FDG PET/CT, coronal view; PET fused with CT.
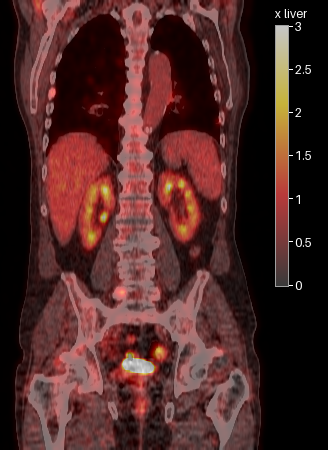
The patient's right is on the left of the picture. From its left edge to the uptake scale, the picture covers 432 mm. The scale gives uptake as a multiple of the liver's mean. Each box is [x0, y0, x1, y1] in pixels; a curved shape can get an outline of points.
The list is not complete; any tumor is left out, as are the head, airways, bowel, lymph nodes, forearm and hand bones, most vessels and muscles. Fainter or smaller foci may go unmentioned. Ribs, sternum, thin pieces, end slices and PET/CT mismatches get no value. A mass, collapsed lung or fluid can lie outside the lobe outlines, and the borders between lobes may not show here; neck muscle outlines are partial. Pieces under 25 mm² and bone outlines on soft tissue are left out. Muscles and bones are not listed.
The plane lies in the back part of the trunk.
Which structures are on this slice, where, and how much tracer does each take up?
Left kidney [157, 172, 199, 243]: about 1.4 x liver. The right kidney is at [79, 178, 115, 246], about 1.6 x liver. The liver is at [46, 131, 108, 246], mean uptake on this slice 1.0 times the whole liver's mean. Lower lobe of the left lung [160, 69, 219, 140]: about 0.3 x liver. The lower lobe of the right lung is at [49, 66, 123, 158], about 0.3 x liver. Middle lobe of the right lung at [56, 94, 64, 99] and [66, 91, 69, 93]. The upper lobe of the left lung is at [151, 16, 210, 83], about 0.2 x liver. The upper lobe of the right lung is at [56, 16, 123, 93], about 0.2 x liver. The spleen is at [161, 131, 220, 199], about 0.8 x liver. The aorta is at [143, 53, 171, 130], about 0.8 x liver.
On PET there is increased uptake at [165, 184, 171, 190], [179, 181, 183, 186] and [181, 228, 183, 230], in or next to the left kidney (highest among them: peak above the display maximum of 3 x liver). Increased uptake in or close to the right kidney lies at [89, 231, 93, 240], [101, 212, 105, 221] and [102, 187, 107, 193]; highest among them: peak above the display maximum of 3 x liver.
There is increased uptake at [122, 353, 154, 374] and [157, 350, 159, 352] (brightest of these: peak above the display maximum of 3 x liver).